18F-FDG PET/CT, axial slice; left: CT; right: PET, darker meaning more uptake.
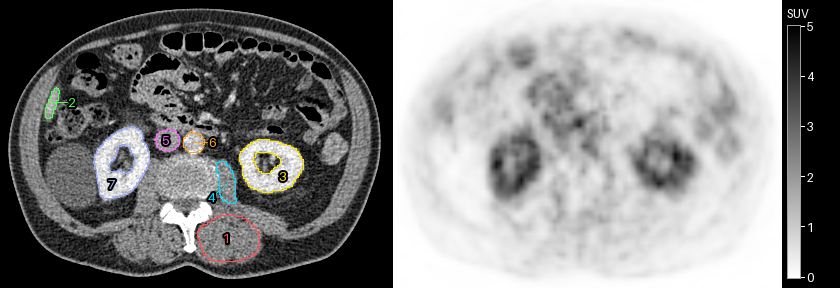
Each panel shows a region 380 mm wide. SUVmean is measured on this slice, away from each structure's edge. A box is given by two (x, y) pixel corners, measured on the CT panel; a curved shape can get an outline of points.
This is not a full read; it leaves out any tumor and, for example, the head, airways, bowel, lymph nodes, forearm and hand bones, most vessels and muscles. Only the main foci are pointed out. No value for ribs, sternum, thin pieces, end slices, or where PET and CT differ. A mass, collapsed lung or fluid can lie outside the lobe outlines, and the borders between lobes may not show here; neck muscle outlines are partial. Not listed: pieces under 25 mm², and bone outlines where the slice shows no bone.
Abdomen.
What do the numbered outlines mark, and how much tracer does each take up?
1: left paraspinal muscles, mean SUV 0.8
2: liver
3: left kidney, mean SUV 3.2
4: left psoas muscle, mean SUV 0.8
5: IVC, mean SUV 2.1
6: aorta, mean SUV 2.5
7: right kidney, mean SUV 3.2
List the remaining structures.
Right paraspinal muscles: (117, 221)-(181, 261); mean SUV 0.7
Right psoas muscle: (136, 161)-(158, 209); mean SUV 0.9
Vertebrae (parts of two levels): (200, 202)-(210, 214) and (160, 204)-(172, 217) and outline (199, 208) (207, 218) (193, 228) (195, 249) (187, 250) (182, 227) (178, 223) (165, 221) (165, 218) (171, 210) (187, 218) (191, 211); mean SUV 1.3
Increased uptake in or close to the left kidney lies at (281, 152)-(286, 161); SUV up to 4.7 here. On PET there is increased uptake at (102, 161)-(107, 168) and (126, 176)-(129, 183), in or next to the right kidney (brightest of these: SUV up to 4.6 here).